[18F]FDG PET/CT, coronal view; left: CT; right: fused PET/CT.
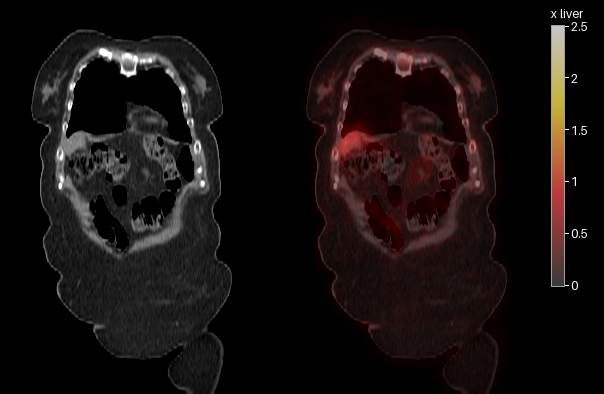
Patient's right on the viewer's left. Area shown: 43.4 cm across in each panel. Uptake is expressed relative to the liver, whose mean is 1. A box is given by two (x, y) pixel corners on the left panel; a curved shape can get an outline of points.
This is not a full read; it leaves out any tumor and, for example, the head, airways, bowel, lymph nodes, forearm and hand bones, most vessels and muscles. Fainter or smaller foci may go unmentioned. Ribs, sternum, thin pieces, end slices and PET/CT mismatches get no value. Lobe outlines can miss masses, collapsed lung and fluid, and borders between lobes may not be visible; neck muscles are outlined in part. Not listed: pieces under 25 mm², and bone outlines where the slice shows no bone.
The plane lies in the front part of the trunk.
| Structure | Location | Uptake |
|---|---|---|
| liver | (65, 131)-(85, 155) | mean uptake on this slice 0.8 times the whole liver's mean |
| middle lobe of the right lung | (67, 94)-(124, 133) | about 0.1 x liver |
| upper lobe of the left lung | (125, 69)-(190, 140) | about 0.1 x liver |
| upper lobe of the right lung | (75, 59)-(124, 99) | about 0.1 x liver |
| stomach with its contents | (144, 169)-(148, 174) | - |
| sternum | (120, 53)-(137, 77) | - |
| right ribs | (79, 66)-(85, 71) and (70, 84)-(74, 90) and (68, 100)-(72, 108) and (63, 125)-(66, 133) and (57, 150)-(62, 158) | - |
| left ribs | (166, 72)-(173, 77) and (179, 88)-(184, 93) and (182, 103)-(187, 112) and (187, 119)-(192, 127) and (194, 141)-(200, 152) | - |